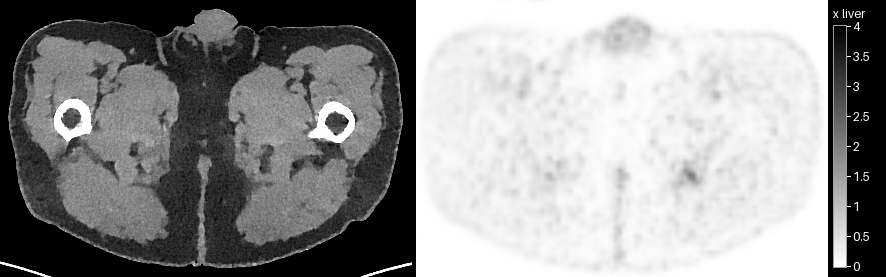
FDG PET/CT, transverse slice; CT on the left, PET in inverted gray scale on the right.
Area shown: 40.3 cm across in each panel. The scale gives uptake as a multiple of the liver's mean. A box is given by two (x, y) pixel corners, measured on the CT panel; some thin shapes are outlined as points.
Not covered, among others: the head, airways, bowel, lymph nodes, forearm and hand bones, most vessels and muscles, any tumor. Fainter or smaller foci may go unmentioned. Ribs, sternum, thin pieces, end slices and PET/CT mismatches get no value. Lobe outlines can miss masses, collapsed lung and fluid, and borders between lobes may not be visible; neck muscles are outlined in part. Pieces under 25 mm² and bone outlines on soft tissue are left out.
Upper thighs.
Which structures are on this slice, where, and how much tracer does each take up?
[{"structure": "left gluteus maximus", "location": "(242, 159)-(347, 239)", "uptake": "mean uptake 0.3 times the liver's"}, {"structure": "right gluteus maximus", "location": "(59, 155)-(163, 238)", "uptake": "mean uptake 0.3 times the liver's"}, {"structure": "left femur", "location": "(309, 101)-(354, 143)", "uptake": "mean uptake 0.1 times the liver's"}, {"structure": "right femur", "location": "(53, 98)-(92, 140)", "uptake": "mean uptake 0.2 times the liver's"}]